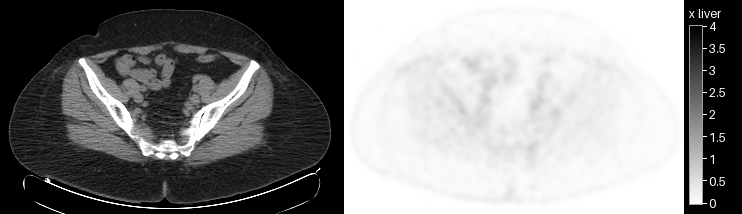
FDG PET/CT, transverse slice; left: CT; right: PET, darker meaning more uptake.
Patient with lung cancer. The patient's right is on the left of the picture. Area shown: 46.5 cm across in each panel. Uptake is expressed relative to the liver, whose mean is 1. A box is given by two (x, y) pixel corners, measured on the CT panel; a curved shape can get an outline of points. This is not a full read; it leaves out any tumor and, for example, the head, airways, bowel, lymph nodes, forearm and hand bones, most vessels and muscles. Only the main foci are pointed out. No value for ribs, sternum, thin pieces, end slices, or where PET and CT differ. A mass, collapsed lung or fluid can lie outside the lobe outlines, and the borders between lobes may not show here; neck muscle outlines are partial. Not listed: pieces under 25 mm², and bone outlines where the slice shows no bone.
The slice passes through the pelvis.
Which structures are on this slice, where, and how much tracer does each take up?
[{"structure": "right iliac artery", "location": "(140, 85)-(144, 91)"}, {"structure": "left iliac vein", "location": "(190, 94)-(199, 104)"}, {"structure": "right iliac vein", "location": "(134, 94)-(142, 102)"}, {"structure": "left gluteus maximus", "location": "(192, 125)-(262, 162)", "uptake": "about 0.2 x liver"}, {"structure": "right gluteus maximus", "location": "(66, 122)-(141, 161)", "uptake": "about 0.3 x liver"}, {"structure": "left gluteus medius", "location": "outline (263, 75) (269, 80) (271, 88) (267, 112) (254, 120) (218, 131) (217, 127) (251, 97) (258, 80)", "uptake": "about 0.3 x liver"}, {"structure": "right gluteus medius", "location": "(63, 73)-(114, 128)", "uptake": "about 0.3 x liver"}, {"structure": "left gluteus minimus", "location": "outline (255, 72) (257, 72) (258, 76) (251, 93) (240, 104) (228, 110) (228, 106) (243, 93)"}, {"structure": "right gluteus minimus", "location": "outline (78, 68) (83, 72) (91, 90) (105, 106) (106, 113) (100, 110) (82, 89) (77, 74)"}, {"structure": "left iliopsoas muscle", "location": "(195, 65)-(246, 103)", "uptake": "about 0.3 x liver"}, {"structure": "right iliopsoas muscle", "location": "(93, 67)-(138, 101)", "uptake": "about 0.3 x liver"}, {"structure": "left iliac bone", "location": "outline (251, 61) (254, 61) (258, 67) (251, 74) (243, 92) (225, 107) (212, 127) (197, 139) (205, 107) (230, 94) (241, 82)", "uptake": "about 0.5 x liver"}, {"structure": "right iliac bone", "location": "outline (80, 59) (84, 60) (101, 86) (126, 110) (131, 120) (129, 133) (117, 123) (107, 106) (93, 91) (86, 71) (79, 62)", "uptake": "about 0.6 x liver"}, {"structure": "sacrum", "location": "outline (200, 111) (202, 113) (198, 123) (197, 137) (188, 155) (179, 151) (174, 158) (168, 155) (159, 157) (154, 153) (143, 154) (139, 144) (141, 139) (153, 146) (165, 142) (171, 142) (180, 147) (187, 144) (190, 137) (184, 132) (191, 126) (194, 116)", "uptake": "about 0.4 x liver"}]